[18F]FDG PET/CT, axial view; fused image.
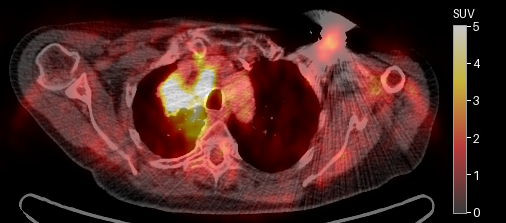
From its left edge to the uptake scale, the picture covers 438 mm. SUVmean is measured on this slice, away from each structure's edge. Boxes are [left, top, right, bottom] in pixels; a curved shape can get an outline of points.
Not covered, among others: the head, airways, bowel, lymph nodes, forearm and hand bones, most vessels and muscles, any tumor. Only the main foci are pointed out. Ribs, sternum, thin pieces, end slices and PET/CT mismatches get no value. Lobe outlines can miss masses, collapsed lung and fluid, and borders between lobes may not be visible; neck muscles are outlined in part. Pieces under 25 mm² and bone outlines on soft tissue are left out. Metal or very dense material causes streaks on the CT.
Thoracic level.
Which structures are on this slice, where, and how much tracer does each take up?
Anatomy and uptake:
- Left upper lobe: [228, 60, 318, 172]; SUVmean about 0.7
- Right upper lobe: outline 170,65 175,68 155,89 157,122 162,131 175,140 195,138 187,152 176,156 159,155 148,147 137,130 133,107 140,83 157,69; SUVmean about 0.8
- Aorta: [225, 79, 252, 113]; SUVmean about 2.1
- Left deep back muscles: [221, 170, 250, 190]; SUVmean about 0.9
- Right deep back muscles: [182, 168, 212, 189]; SUVmean about 1.2
- Right clavicle: [187, 37, 205, 55]
- Left humerus: [381, 66, 404, 92]; SUVmean about 1.5
- Right humerus: [37, 43, 78, 90]; SUVmean about 0.6
- Left scapula: outline 354,115 360,120 364,117 366,119 363,128 349,133 342,153 331,164 329,174 324,174 317,183 305,185 306,178 322,170 338,153
- Right scapula: outline 81,74 85,75 90,90 91,110 97,127 129,155 135,173 127,160 116,154 98,134 88,107 65,92 66,87; SUVmean about 1.3
- Sternum: [194, 26, 255, 45]
- Vertebrae (parts of two levels): [202, 120, 232, 144] and outline 207,146 210,146 209,159 213,165 220,165 224,161 222,148 227,148 230,158 243,169 231,167 217,176 216,181 213,173 203,165 185,170 184,166 188,162 204,155; SUVmean about 1.7
- Right ribs: [153, 48, 176, 67] and [127, 86, 135, 105] and [130, 129, 141, 147] and outline 198,143 201,144 199,153 180,165 159,167 153,164 156,160 176,159 183,156 195,149
- Left ribs: [270, 46, 283, 59] and [299, 65, 319, 95] and [319, 111, 324, 128] and [231, 144, 241, 160] and [297, 148, 313, 167]
An area of increased uptake lies in the chest, right of the midline, next to the right upper lobe, covering [161, 68, 214, 135]; peak over SUV 5, where the scale ends. Focal uptake in the chest, right of the midline, next to the right clavicle, at [197, 55, 200, 63]: peak SUV 3.9 in this picture.